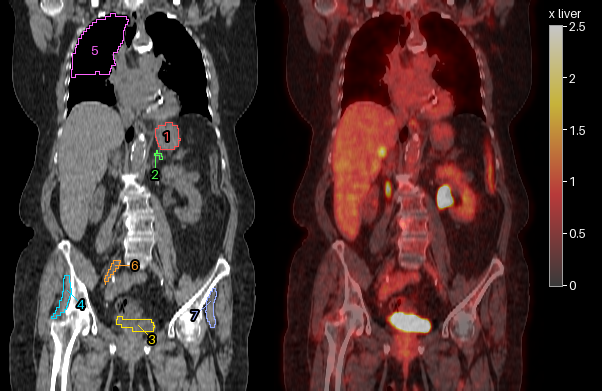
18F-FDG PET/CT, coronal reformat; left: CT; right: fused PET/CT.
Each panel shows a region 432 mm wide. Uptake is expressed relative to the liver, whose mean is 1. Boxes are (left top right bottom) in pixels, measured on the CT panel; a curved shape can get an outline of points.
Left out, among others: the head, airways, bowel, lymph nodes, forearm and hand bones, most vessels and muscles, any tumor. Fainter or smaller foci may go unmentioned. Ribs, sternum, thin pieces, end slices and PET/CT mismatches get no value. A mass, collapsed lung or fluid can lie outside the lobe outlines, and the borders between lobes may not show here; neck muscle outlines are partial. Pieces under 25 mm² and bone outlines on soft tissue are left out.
The plane lies in the middle of the trunk.
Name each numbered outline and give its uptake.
1: stomach with its contents, about 0.7 x liver
2: left adrenal
3: bladder, peak above the display maximum of 2.5 x liver
4: right gluteus minimus
5: upper lobe of the right lung, about 0.3 x liver
6: right iliac vein
7: left gluteus minimus, about 0.2 x liver
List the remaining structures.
Right adrenal: (108 147 118 159)
Left kidney: (162 166 201 221); about 1.0 x liver
Liver: (59 100 123 240); mean uptake on this slice 1.0 times the whole liver's mean away from the focus
Lower lobe of the left lung: (179 84 210 118); about 0.2 x liver
Lower lobe of the right lung: (68 91 115 112) and (126 128 132 140)
Middle lobe of the right lung: (69 72 113 93); about 0.3 x liver
Upper lobe of the left lung: (146 13 205 93); about 0.3 x liver
Pancreas: (176 156 181 159)
Heart muscle: outline 161,91 172,91 175,94 178,100 178,112 172,115 171,118 165,118 164,121 152,121 151,118 147,118 147,113 151,113 152,116 161,116 162,113 167,113 168,109 171,108 170,100 167,96 162,96
Left atrium: (119 81 157 108); about 0.8 x liver
Right atrium: (121 106 128 112)
Left ventricle: (149 94 170 115); about 0.8 x liver
Aorta: (131 135 145 171) and (135 38 148 49); about 0.7 x liver
Left iliac vein: (150 263 161 277)
Left external iliac vein: (165 285 172 299)
IVC: (119 109 134 127) and (113 153 118 165)
Pulmonary artery: (123 56 153 77); about 0.8 x liver
Left gluteus medius: (217 278 230 327); about 0.3 x liver
Right gluteus medius: (37 250 63 324); about 0.3 x liver
Left iliopsoas muscle: outline 151,197 155,197 159,203 161,212 167,222 174,256 174,284 177,285 184,275 189,275 190,278 202,278 206,272 212,269 212,274 207,284 201,287 194,296 190,296 187,302 183,303 183,306 179,306 173,288 168,284 165,277 157,246 158,235 155,227 157,213 151,205 and (190 335 204 359); about 0.3 x liver
Right psoas muscle: (96 206 118 255); about 0.3 x liver
Right iliopsoas muscle: (71 250 96 287); about 0.3 x liver
Left iliac bone and acetabulum: outline 218,260 225,260 229,271 228,274 224,274 213,285 205,302 202,303 201,318 199,321 196,318 187,318 186,321 175,324 173,337 168,337 171,319 179,312 181,307 185,306 185,303 188,303 207,284 209,278 214,274; about 0.4 x liver
Left ischiopubic ramus: (143 347 150 352)
Right iliac bone and acetabulum: outline 61,241 68,241 69,255 74,271 81,278 82,284 85,285 89,306 94,316 96,334 92,334 85,315 82,315 81,312 68,312 71,299 71,278 67,260 64,253 59,249; about 0.4 x liver
Right ischiopubic ramus: (110 344 115 352)
Sacrum: (127 263 143 268)
Left clavicle: (173 0 178 5)
Right clavicle: (91 0 97 5)
Left femur: (176 319 199 343); about 0.1 x liver
Right femur: (50 310 89 390); about 0.4 x liver
Right humerus: (41 0 62 15); about 0.2 x liver
Vertebrae (parts of five levels): (124 0 142 8) and (121 175 142 193) and (124 194 151 215) and (126 216 153 234) and (124 238 153 259); about 0.6 x liver
Right ribs: (98 13 104 18) and (78 28 83 33) and (72 44 74 49) and (68 53 71 58) and (67 63 70 68) and (65 78 69 83) and (64 94 68 102) and (64 109 66 118) and (58 128 61 137) and (54 153 56 162)
Left ribs: (168 13 175 18) and (186 28 191 33) and (203 59 208 65) and (206 72 210 80) and (206 88 210 99) and (209 106 212 118) and (216 128 219 137) and (222 160 224 168)
On PET there is increased uptake at (163 185 178 205), in or next to the left kidney (peak above the display maximum of 2.5 x liver).
Focal uptake over the liver, at (107 150 109 152): up to 2.4 x liver.
Further areas of uptake in the abdomen or pelvis: (112 185 115 193); peak above the display maximum of 2.5 x liver.